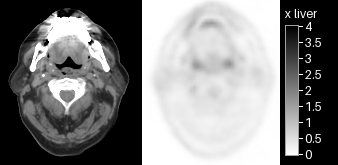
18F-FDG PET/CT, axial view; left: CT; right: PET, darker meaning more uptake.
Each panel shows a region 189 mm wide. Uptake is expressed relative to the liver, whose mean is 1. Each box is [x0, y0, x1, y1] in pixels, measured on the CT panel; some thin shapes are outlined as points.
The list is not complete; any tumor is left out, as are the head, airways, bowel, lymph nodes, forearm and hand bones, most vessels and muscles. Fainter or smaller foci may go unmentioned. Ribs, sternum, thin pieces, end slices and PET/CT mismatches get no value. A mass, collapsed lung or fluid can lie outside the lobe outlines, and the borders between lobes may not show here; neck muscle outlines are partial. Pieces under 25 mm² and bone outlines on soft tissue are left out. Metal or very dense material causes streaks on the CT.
Level of the upper cervical spine.
Anatomy and uptake:
- Cervical vertebra: [48, 78, 84, 109]; mean uptake 0.4 times the liver's
Focal uptake at the level of the upper neck, left of the midline, in front of the spine, at [83, 61, 89, 66]: peak uptake 1.7 times the liver's mean. Focal uptake at the level of the upper neck, right of the midline, in front of the spine, at [51, 62, 57, 68]: peak uptake 1.6 times the liver's mean.